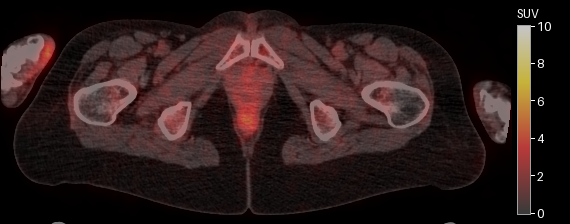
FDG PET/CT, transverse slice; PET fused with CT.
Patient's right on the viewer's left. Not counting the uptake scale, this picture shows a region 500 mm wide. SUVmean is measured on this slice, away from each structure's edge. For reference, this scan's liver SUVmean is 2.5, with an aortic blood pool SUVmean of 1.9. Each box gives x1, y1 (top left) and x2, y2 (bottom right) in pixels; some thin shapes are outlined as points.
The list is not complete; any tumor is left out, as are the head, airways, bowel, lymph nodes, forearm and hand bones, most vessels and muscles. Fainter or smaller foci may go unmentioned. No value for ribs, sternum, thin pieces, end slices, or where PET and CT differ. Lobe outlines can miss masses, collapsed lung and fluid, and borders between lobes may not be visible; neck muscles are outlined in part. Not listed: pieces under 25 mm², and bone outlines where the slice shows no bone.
Pelvic level.
Outlined structures:
- Left gluteus maximus: x1=284 y1=129 x2=407 y2=165; SUVmean about 0.6
- Right gluteus maximus: x1=78 y1=126 x2=217 y2=166; SUVmean about 0.6
- Left iliopsoas: x1=355 y1=56 x2=384 y2=77; SUVmean about 1.1
- Right iliopsoas: x1=121 y1=58 x2=145 y2=79; SUVmean about 1.0
- Left ischium: x1=309 y1=100 x2=340 y2=140; SUVmean about 1.3
- Left pubic bone: x1=251 y1=35 x2=282 y2=69; SUVmean about 1.9
- Right ischium: x1=158 y1=101 x2=190 y2=140; SUVmean about 1.7
- Right pubic bone: x1=215 y1=33 x2=250 y2=72; SUVmean about 1.9
- Left femur: x1=361 y1=81 x2=428 y2=128; SUVmean about 0.7
- Right femur: x1=73 y1=79 x2=136 y2=125; SUVmean about 0.9
Further areas of uptake in the abdomen or pelvis: x1=242 y1=114 x2=252 y2=124; peak SUV 4.5 in this picture.